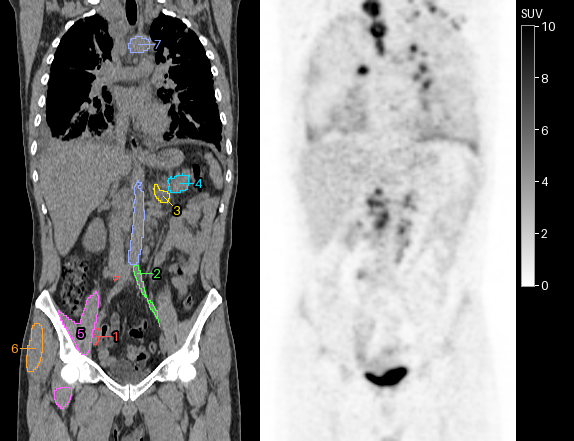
PET/CT with FDG, coronal view; CT on the left, PET in inverted gray scale on the right.
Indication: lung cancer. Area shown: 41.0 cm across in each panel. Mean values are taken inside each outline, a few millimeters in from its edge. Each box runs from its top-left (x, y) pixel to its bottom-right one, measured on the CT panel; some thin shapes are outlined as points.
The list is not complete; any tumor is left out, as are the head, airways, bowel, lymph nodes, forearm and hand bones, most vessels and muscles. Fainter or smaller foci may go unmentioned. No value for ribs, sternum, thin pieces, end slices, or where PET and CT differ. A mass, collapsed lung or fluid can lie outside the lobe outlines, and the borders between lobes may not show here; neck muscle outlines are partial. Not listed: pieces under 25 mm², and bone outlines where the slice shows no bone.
The plane lies in the middle of the trunk.
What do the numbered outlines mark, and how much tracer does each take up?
1: right iliac or femoral vein
2: left iliac artery
3: left adrenal gland
4: pancreas, SUVmean about 1.4
5: right iliopsoas, SUVmean about 0.8
6: right gluteus medius, SUVmean about 0.6
7: aorta, SUVmean about 1.9 outside the focus
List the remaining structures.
Right adrenal gland: (109, 184) to (116, 196)
Urinary bladder: (109, 360) to (149, 384); peak over SUV 10, where the scale ends
Right kidney: (82, 218) to (104, 250); SUVmean about 2.3
Liver: (39, 141) to (114, 254) and (119, 154) to (131, 175); SUVmean about 2.1
Right upper lobe: (53, 15) to (111, 85); SUVmean about 1.6
Spleen: (205, 152) to (221, 189); SUVmean about 1.8
Stomach: (139, 148) to (183, 168); SUVmean about 2.4
Myocardium: (141, 105) to (168, 136); SUVmean about 2.6
Left atrium: (116, 86) to (153, 123); SUVmean about 1.9
Right atrium: (116, 113) to (124, 123)
Left ventricle: (144, 111) to (157, 127)
Right iliac artery: outline (126, 265) (129, 265) (129, 273) (122, 283) (120, 290) (106, 303) (109, 291) (120, 279) (123, 268) and (95, 306) to (104, 327)
Left external iliac vein: (159, 334) to (165, 352)
Inferior vena cava: (109, 195) to (129, 265) and (111, 116) to (127, 185); SUVmean about 1.9 outside the focus
Portal and splenic vein: (159, 182) to (168, 187)
Pulmonary artery: (99, 62) to (152, 85); SUVmean about 1.8
Left gluteus medius: (207, 308) to (227, 367); SUVmean about 0.7
Left gluteus minimus: (200, 317) to (215, 371); SUVmean about 0.7
Right gluteus minimus: (42, 313) to (56, 357); SUVmean about 0.7
Left iliopsoas: (158, 293) to (204, 352) and (186, 381) to (204, 404); SUVmean about 0.8
Left hip bone: outline (213, 287) (221, 301) (209, 313) (201, 327) (198, 336) (198, 356) (196, 359) (185, 359) (177, 368) (175, 378) (172, 380) (153, 380) (132, 401) (130, 399) (131, 385) (140, 383) (156, 369) (164, 358) (179, 351) (185, 344); SUVmean about 1.2
Right hip bone: outline (43, 289) (47, 291) (56, 314) (75, 350) (94, 362) (109, 379) (122, 387) (127, 387) (127, 399) (122, 399) (115, 391) (106, 386) (106, 383) (102, 380) (97, 380) (96, 382) (79, 380) (79, 372) (75, 366) (61, 359) (59, 356) (57, 330) (48, 315) (35, 305); SUVmean about 1.4
Left clavicle: (158, 0) to (164, 3)
Right clavicle: (88, 0) to (98, 5)
Left femur: (178, 364) to (195, 382); SUVmean about 0.6
Right femur: (60, 364) to (78, 384); SUVmean about 0.4
Right ribs: (83, 11) to (94, 16) and (65, 23) to (73, 29) and (52, 38) to (59, 46) and (46, 54) to (52, 63) and (42, 75) to (47, 83) and (39, 96) to (44, 106) and (34, 114) to (39, 125) and (31, 141) to (35, 153) and (32, 171) to (36, 179) and (42, 205) to (45, 213)
Left ribs: (163, 9) to (174, 16) and (182, 19) to (190, 25) and (199, 36) to (206, 44) and (207, 51) to (212, 59) and (211, 68) to (217, 76) and (215, 90) to (220, 100) and (221, 113) to (225, 125) and (226, 141) to (231, 153) and (226, 169) to (230, 181) and (219, 205) to (222, 211)
Increased uptake in or close to the right kidney lies at (97, 221) to (100, 226); peak SUV 4.8 in this picture.
An area of increased uptake lies in the chest, right of the midline, next to the right upper lobe, covering (100, 0) to (128, 57); peak over SUV 10, where the scale ends. There is a focus of increased uptake in the chest, right of the midline, next to the pulmonary artery (peak over SUV 10, where the scale ends), at (95, 64) to (108, 76). A focus of increased uptake lies in the chest, left of the midline, next to the aorta, at (146, 41) to (167, 61); peak SUV 8.6 in this picture. Increased uptake at the edge of the inferior vena cava covers (106, 188) to (129, 235) (peak SUV 8.2 in this picture). There is a focus of increased uptake in the chest, left of the midline (peak SUV 7.7 in this picture), at (150, 60) to (174, 91). There is a focus of increased uptake in the lower neck, left of the midline, next to a left rib (peak SUV 7.3 in this picture), at (164, 0) to (186, 16).
There is also increased uptake at (142, 195) to (154, 207), (209, 143) to (215, 149), (144, 240) to (147, 245) and (98, 274) to (101, 277) (brightest of these: peak SUV 6.1 in this picture).